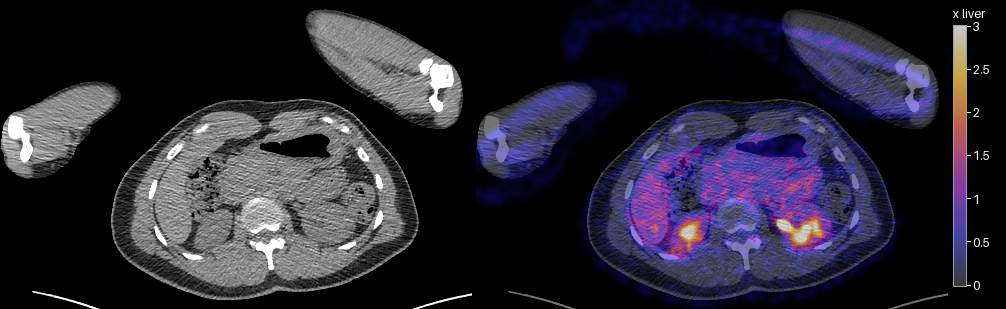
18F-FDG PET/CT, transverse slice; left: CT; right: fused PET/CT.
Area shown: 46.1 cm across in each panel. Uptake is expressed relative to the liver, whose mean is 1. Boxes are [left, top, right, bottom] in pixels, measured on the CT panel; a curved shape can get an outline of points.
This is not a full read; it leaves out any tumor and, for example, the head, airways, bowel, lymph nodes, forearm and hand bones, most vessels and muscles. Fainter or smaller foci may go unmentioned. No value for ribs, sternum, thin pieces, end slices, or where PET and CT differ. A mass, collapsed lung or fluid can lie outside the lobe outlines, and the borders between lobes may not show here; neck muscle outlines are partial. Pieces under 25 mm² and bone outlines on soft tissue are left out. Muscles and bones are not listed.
Abdomen.
Structures:
Gallbladder: [190, 159, 200, 167]
Left kidney: [304, 204, 355, 243]; about 1.9 x liver
Right kidney: [193, 210, 231, 249]; about 2.0 x liver
Liver: [155, 135, 225, 243] and [264, 131, 306, 138]; here 1.0 times the whole liver's mean
Pancreas: [226, 156, 272, 181]; about 0.8 x liver
Stomach with its contents: [244, 131, 346, 167]; about 0.6 x liver
Aorta: [262, 184, 280, 196]
IVC: [230, 185, 249, 201]
Increased uptake in or close to the left kidney lies at [299, 219, 345, 244]; peak above the display maximum of 3 x liver. On PET there is increased uptake at [204, 223, 221, 247], in or next to the right kidney (peak above the display maximum of 3 x liver).